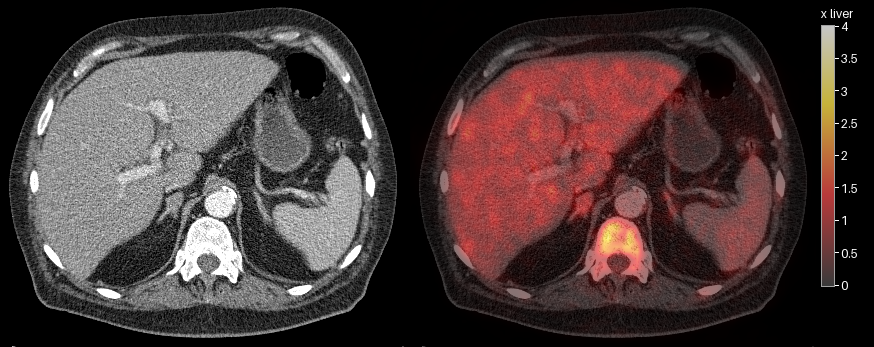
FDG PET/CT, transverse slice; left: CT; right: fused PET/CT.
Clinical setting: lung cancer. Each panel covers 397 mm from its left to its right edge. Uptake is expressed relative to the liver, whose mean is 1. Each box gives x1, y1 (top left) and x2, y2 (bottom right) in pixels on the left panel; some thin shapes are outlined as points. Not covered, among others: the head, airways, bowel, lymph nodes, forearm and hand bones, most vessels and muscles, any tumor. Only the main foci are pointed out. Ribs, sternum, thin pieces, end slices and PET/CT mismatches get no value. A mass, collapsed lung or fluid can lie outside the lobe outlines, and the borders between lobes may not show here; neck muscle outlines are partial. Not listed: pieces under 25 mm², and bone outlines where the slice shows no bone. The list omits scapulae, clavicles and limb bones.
Abdomen.
On this slice:
- Left adrenal: x1=253 y1=191 x2=268 y2=220
- Right adrenal: x1=158 y1=205 x2=177 y2=221
- Liver: x1=38 y1=50 x2=278 y2=278; here 1.0 times the whole liver's mean
- Spleen: x1=273 y1=156 x2=360 y2=270; about 0.6 x liver
- Stomach with its contents: x1=253 y1=96 x2=311 y2=172; about 0.3 x liver
- Aorta: x1=204 y1=190 x2=234 y2=217; about 0.6 x liver
- IVC: x1=167 y1=193 x2=182 y2=206 and x1=166 y1=179 x2=186 y2=190
- Portal or splenic vein: outline 155,145 160,145 158,169 145,177 121,183 118,180 119,174 152,163 150,154 and x1=150 y1=101 x2=169 y2=121 and x1=296 y1=190 x2=314 y2=200; about 0.9 x liver
- Left paraspinal muscles: x1=215 y1=279 x2=282 y2=309; about 0.2 x liver
- Right paraspinal muscles: x1=133 y1=279 x2=202 y2=307; about 0.2 x liver
- Vertebra: x1=181 y1=218 x2=237 y2=281; about 1.9 x liver
- Right ribs: x1=38 y1=101 x2=52 y2=133 and x1=30 y1=171 x2=37 y2=190 and x1=44 y1=245 x2=63 y2=267 and x1=167 y1=251 x2=183 y2=274 and x1=98 y1=288 x2=118 y2=298
- Left ribs: x1=338 y1=69 x2=349 y2=81 and x1=363 y1=114 x2=371 y2=138 and x1=367 y1=171 x2=374 y2=195 and x1=341 y1=245 x2=360 y2=267 and x1=235 y1=258 x2=242 y2=271 and x1=289 y1=285 x2=311 y2=294